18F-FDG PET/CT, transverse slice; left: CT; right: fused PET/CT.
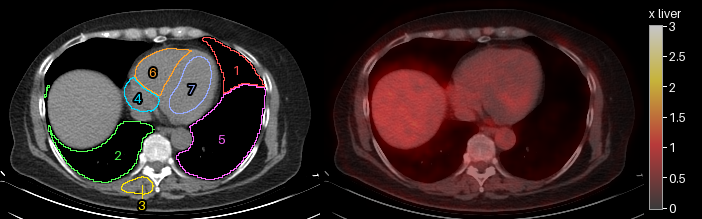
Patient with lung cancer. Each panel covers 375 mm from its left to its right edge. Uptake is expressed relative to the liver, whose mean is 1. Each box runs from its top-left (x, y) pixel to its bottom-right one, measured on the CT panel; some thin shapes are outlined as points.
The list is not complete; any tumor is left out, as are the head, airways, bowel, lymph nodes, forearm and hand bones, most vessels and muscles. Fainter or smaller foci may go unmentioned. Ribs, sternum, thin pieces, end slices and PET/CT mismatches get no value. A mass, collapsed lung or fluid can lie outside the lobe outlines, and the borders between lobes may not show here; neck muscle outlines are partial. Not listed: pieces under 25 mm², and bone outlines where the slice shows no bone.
Lower chest and upper abdomen.
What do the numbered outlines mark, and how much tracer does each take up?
1: left upper lobe, mean uptake 0.1 times the liver's
2: right lower lobe, mean uptake 0.4 times the liver's
3: right deep back muscles, mean uptake 0.4 times the liver's
4: right atrium, mean uptake 0.8 times the liver's
5: left lower lobe, mean uptake 0.2 times the liver's
6: right ventricle, mean uptake 0.6 times the liver's
7: left ventricle, mean uptake 0.6 times the liver's
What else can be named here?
Liver: (47, 69) to (122, 147); mean uptake on this slice 0.9 times the whole liver's mean
Right middle lobe: (46, 38) to (149, 86); mean uptake 0.3 times the liver's
Myocardium: outline (194, 50) (206, 52) (213, 58) (218, 71) (218, 83) (208, 108) (198, 117) (183, 121) (174, 113) (183, 114) (195, 109) (208, 93) (212, 78) (208, 59) (196, 55) (185, 64) (168, 98) (171, 111) (163, 104) (161, 95) (179, 62)
Aorta: (171, 128) to (191, 150); mean uptake 0.7 times the liver's
Inferior vena cava: (132, 110) to (151, 120)
Left deep back muscles: (161, 177) to (195, 192); mean uptake 0.4 times the liver's
Sternum: (155, 37) to (160, 40)
Vertebrae (parts of two levels): (143, 136) to (170, 162) and (145, 166) to (152, 171) and (163, 167) to (169, 171) and (143, 171) to (170, 184)
Right ribs: (64, 36) to (83, 47) and (39, 57) to (51, 75) and (39, 98) to (44, 117) and (49, 139) to (78, 179)
Left ribs: (238, 48) to (256, 63) and (263, 75) to (271, 92) and (262, 109) to (268, 127) and (228, 146) to (257, 179)